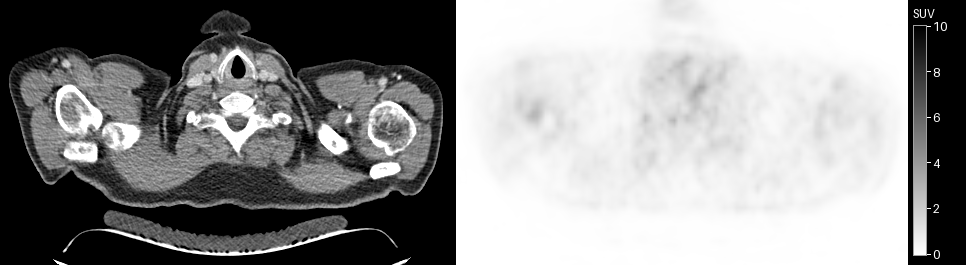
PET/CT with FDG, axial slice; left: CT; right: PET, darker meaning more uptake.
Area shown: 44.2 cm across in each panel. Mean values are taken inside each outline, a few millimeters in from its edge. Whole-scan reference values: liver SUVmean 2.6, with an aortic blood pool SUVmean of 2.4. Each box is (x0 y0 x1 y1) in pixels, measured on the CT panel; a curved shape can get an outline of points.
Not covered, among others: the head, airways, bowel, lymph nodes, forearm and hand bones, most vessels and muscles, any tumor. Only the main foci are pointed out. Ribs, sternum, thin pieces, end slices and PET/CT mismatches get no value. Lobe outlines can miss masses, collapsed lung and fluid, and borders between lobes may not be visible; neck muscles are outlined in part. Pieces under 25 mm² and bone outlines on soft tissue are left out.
The slice passes through the thoracic inlet.
Right thyroid lobe at (211 69 220 82). Left deep back muscles (244 135 272 164): SUVmean 1.2. The right deep back muscles are at (198 131 229 159), SUVmean 0.9. Left clavicle, (318 124 349 154), SUVmean 0.5. Right clavicle, (102 123 140 148), SUVmean 0.7. Left humerus, (367 101 415 156), SUVmean 0.8. The right humerus is at (56 84 101 137), SUVmean 1.5. Left scapula (371 160 399 178): SUVmean 0.4. The right scapula is at (65 127 100 161), SUVmean 0.6. The vertebrae (parts of two levels) are at (219 92 252 111) and outline 250,109 253,115 272,118 275,125 256,128 237,151 218,128 212,125 198,128 193,123 198,115 214,114 222,117 233,132 240,132 249,122 250,117 244,114, SUVmean 1.8. The right rib is at (187 112 197 122). The left rib is at (273 113 289 123).